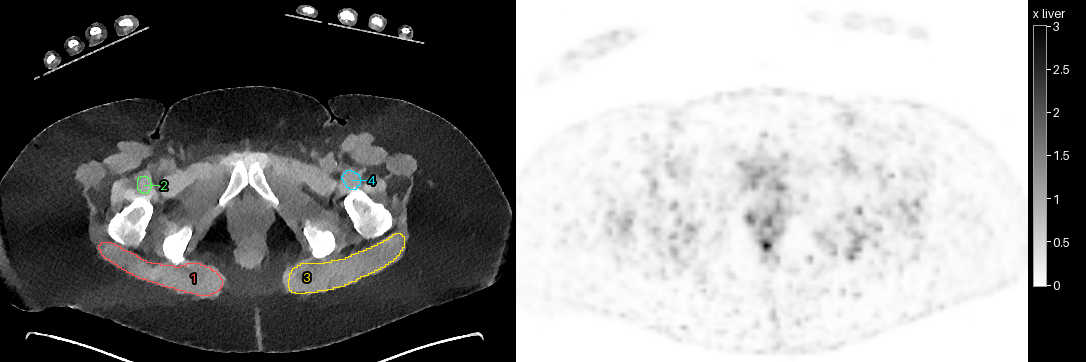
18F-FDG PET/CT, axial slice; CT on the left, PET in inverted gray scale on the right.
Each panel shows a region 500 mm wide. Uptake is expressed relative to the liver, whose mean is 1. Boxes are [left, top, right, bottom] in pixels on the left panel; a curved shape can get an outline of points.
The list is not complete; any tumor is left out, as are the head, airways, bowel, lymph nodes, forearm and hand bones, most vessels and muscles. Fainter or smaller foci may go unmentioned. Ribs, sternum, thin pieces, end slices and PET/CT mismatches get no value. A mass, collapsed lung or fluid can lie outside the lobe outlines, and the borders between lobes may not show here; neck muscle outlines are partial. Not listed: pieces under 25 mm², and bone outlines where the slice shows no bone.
Pelvic level.
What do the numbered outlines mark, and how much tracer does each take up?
1: right gluteus maximus, mean uptake 0.2 times the liver's
2: right iliopsoas
3: left gluteus maximus, mean uptake 0.2 times the liver's
4: left iliopsoas, mean uptake 0.2 times the liver's
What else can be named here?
Left ischium: [302, 225, 335, 258]; mean uptake 0.4 times the liver's
Left pubic bone: [249, 159, 278, 207]; mean uptake 0.9 times the liver's
Right ischium: [163, 227, 191, 264]; mean uptake 0.3 times the liver's
Right pubic bone: [218, 161, 246, 206]; mean uptake 0.9 times the liver's
Left femur: [344, 189, 392, 237]; mean uptake 0.3 times the liver's
Right femur: [109, 196, 152, 244]; mean uptake 0.3 times the liver's